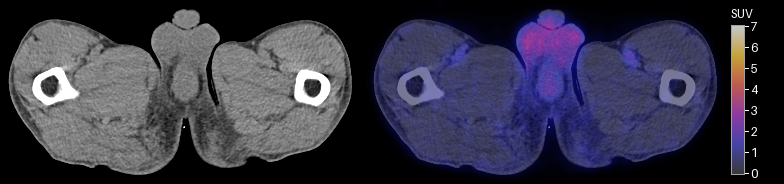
PET/CT with FDG, axial slice; left: CT; right: fused PET/CT.
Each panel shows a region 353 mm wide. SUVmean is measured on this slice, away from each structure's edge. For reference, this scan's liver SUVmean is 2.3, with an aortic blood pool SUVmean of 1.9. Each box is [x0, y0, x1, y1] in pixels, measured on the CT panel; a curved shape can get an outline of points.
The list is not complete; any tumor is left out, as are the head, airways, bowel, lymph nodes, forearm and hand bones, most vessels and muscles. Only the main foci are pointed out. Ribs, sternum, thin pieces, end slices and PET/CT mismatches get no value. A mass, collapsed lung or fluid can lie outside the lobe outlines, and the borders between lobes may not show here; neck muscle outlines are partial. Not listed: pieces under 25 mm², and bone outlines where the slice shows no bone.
Upper thighs.
On this slice:
- Left gluteus maximus: [257, 114, 326, 145]; SUVmean about 0.5
- Right gluteus maximus: [39, 112, 139, 159]; SUVmean about 0.6
- Left femur: [294, 69, 330, 105]; SUVmean about 0.5
- Right femur: [32, 67, 78, 104]; SUVmean about 0.6